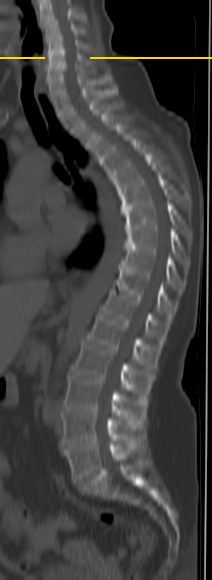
Sagittal CT along the spine; the yellow line, broken over the vertebra, marks the level of the next picture.
Level: C5.
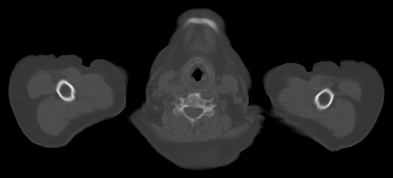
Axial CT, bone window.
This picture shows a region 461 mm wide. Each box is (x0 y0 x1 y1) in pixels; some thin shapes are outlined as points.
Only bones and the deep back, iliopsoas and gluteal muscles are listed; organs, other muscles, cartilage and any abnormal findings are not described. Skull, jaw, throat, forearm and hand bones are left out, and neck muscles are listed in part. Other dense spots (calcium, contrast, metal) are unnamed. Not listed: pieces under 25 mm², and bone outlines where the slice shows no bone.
| Structure | Location |
|---|---|
| C5 | (171 93 216 124) |
| left humerus | (315 87 334 109) |
| right humerus | (55 78 74 101) |